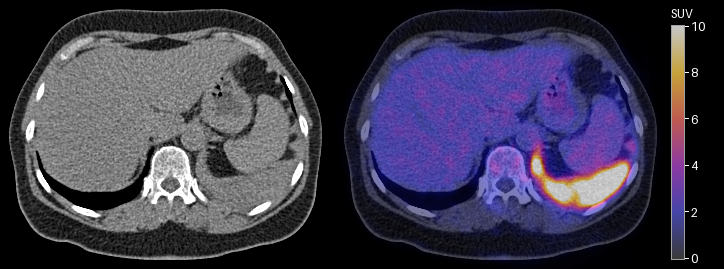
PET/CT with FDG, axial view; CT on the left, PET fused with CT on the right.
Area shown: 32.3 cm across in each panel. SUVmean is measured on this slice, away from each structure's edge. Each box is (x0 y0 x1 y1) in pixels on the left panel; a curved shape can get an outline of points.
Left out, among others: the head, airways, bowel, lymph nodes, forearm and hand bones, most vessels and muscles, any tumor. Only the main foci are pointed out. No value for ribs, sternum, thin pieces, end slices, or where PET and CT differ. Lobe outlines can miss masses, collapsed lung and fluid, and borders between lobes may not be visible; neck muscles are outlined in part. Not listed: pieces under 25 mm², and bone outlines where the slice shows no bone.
Level of the lung bases and upper abdomen.
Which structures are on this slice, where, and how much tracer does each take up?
Anatomy and uptake:
- Liver: (35 40 245 190); SUVmean about 2.4
- Left lower lobe: (286 88 291 101)
- Right lower lobe: outline 146,165 147,172 136,195 107,209 78,206 57,192 41,172 69,190 114,193 136,182; SUVmean about 0.7
- Spleen: (223 94 288 172); SUVmean about 2.7
- Stomach: (200 70 251 133); SUVmean about 2.4
- Aorta: (180 128 205 150); SUVmean about 2.2
- Inferior vena cava: (151 127 159 135)
- Left deep back muscles: (174 202 237 232); SUVmean about 1.1
- Right deep back muscles: (109 200 167 229); SUVmean about 0.9
- Vertebra: (149 147 194 202); SUVmean about 2.7
- Right ribs: (37 85 42 99) and (26 122 33 141) and (37 171 50 192) and (143 179 150 195) and (74 207 99 216)
- Left ribs: (285 77 293 93) and (300 117 307 135) and (291 163 302 184) and (191 181 204 199) and (249 203 268 215)
There is increased uptake at (194 143 295 209) (peak over SUV 10, where the scale ends).